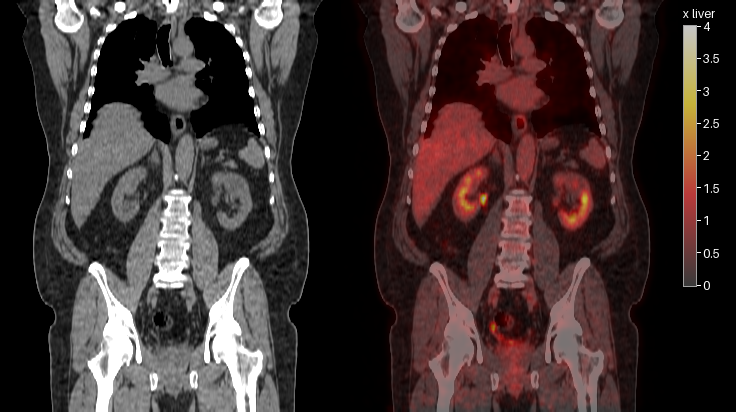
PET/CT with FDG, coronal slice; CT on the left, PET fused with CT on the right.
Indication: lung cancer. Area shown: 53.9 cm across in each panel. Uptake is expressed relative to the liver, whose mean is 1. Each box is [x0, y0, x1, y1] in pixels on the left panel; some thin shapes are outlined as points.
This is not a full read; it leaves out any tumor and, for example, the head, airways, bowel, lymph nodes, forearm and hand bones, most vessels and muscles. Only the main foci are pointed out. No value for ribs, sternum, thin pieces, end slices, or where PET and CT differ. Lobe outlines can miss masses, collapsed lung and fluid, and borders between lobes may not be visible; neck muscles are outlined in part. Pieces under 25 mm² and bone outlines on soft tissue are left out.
The plane lies in the middle of the trunk.
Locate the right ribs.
At [125, 12, 135, 18] and [106, 25, 114, 30] and [98, 37, 103, 43] and [94, 50, 98, 58] and [92, 66, 96, 74] and [88, 87, 93, 96] and [85, 103, 90, 111] and [80, 122, 85, 130] and [72, 144, 76, 155] and [68, 169, 71, 177] and [66, 197, 68, 202].
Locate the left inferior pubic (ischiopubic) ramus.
At [189, 371, 197, 389].
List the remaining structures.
Right upper lobe: [96, 16, 156, 80]; mean uptake 0.3 times the liver's
Left ribs: [204, 12, 215, 21] and [225, 25, 234, 33] and [236, 37, 242, 46] and [244, 53, 248, 61] and [245, 69, 250, 77] and [249, 87, 253, 96] and [254, 106, 259, 118] and [258, 125, 263, 133] and [265, 147, 268, 158] and [269, 172, 273, 180] and [270, 197, 274, 202]
Right inferior pubic (ischiopubic) ramus: [150, 375, 156, 389]
Sacrum: [172, 284, 179, 286] and [159, 284, 165, 286]
Right kidney: [110, 165, 146, 221]; mean uptake 1.5 times the liver's
Left atrium: [157, 78, 196, 108]; mean uptake 0.9 times the liver's
Right gluteus medius: [71, 275, 97, 361]; mean uptake 0.4 times the liver's
Right scapula: [91, 9, 97, 15]
Left clavicle: [214, 3, 222, 8]
Left humerus: [255, 0, 281, 27]; mean uptake 0.2 times the liver's
Portal and splenic vein: [217, 156, 224, 161]
Stomach: [200, 137, 216, 149]
Right middle lobe: [105, 75, 136, 86]
Left kidney: [211, 172, 252, 230]; mean uptake 1.3 times the liver's
Left iliac vein: [184, 284, 195, 302]
Pulmonary artery: [143, 66, 167, 80] and [182, 59, 202, 74]; mean uptake 0.8 times the liver's
Left adrenal gland: [202, 156, 204, 168]
Right humerus: [56, 0, 82, 33]; mean uptake 0.3 times the liver's
Right femur: [88, 334, 132, 411]; mean uptake 0.3 times the liver's
Right iliac vein: [147, 287, 156, 302]
Left gluteus medius: [243, 268, 267, 342]; mean uptake 0.4 times the liver's
Right lower lobe: outline 96,81 116,81 117,84 129,84 130,87 142,87 143,84 147,84 148,87 152,87 151,93 154,97 154,102 151,105 154,112 164,115 166,119 168,128 167,143 164,143 164,140 160,139 159,136 153,136 147,130 145,119 142,118 142,108 133,105 132,102 122,102 121,99 114,99 113,102 104,102 103,105 100,105 94,112 94,118 89,122 91,127 88,136 84,136 95,93; mean uptake 0.4 times the liver's
Right ilium and acetabulum: outline 92,262 97,262 100,265 104,272 108,289 111,290 113,296 119,300 131,315 132,327 138,340 140,361 137,361 135,350 125,339 114,339 113,336 110,339 106,339 104,336 103,331 108,324 109,312 103,290 97,278 89,271; mean uptake 0.4 times the liver's
Left iliopsoas: [192, 203, 231, 305]; mean uptake 0.3 times the liver's
Spleen: [239, 137, 263, 168]; mean uptake 0.7 times the liver's
Left upper lobe: [185, 19, 248, 90]; mean uptake 0.3 times the liver's
Right clavicle: [115, 3, 124, 11]
Right iliopsoas: outline 154,203 157,203 159,209 156,249 149,274 140,290 137,302 132,311 129,311 111,292 106,272 113,272 120,281 127,280 129,253 140,228 144,224 147,212 150,211; mean uptake 0.3 times the liver's
Aorta: [175, 134, 193, 180] and [174, 37, 193, 55]; mean uptake 0.8 times the liver's
Liver: [71, 103, 154, 227]; here 1.0 times the whole liver's mean
Right gluteus minimus: [88, 290, 107, 349]; mean uptake 0.5 times the liver's
Pancreas: [225, 162, 235, 168]
Left femur: [213, 331, 262, 411]; mean uptake 0.2 times the liver's
Left ilium and acetabulum: outline 239,259 248,259 249,262 244,268 233,293 232,317 236,321 240,333 223,333 219,339 211,342 209,346 209,361 204,361 206,334 210,327 210,309 227,292 234,274 235,265; mean uptake 0.4 times the liver's
Left lower lobe: [192, 87, 259, 136] and [201, 87, 203, 90]; mean uptake 0.3 times the liver's
Vertebrae (parts of six levels): [163, 0, 178, 11] and [172, 190, 181, 193] and [165, 197, 190, 214] and [161, 218, 189, 236] and [158, 240, 188, 258] and [155, 262, 185, 280]; mean uptake 0.7 times the liver's
Right adrenal gland: [148, 147, 157, 161]
Left gluteus minimus: outline 237,290 241,293 244,320 254,345 248,345 246,342 245,334 239,327 234,314 233,303; mean uptake 0.4 times the liver's
On PET there is increased uptake at [228, 215, 233, 221] and [239, 194, 246, 214], in or next to the left kidney (highest among them: peak uptake 3.0 times the liver's mean). Increased uptake in or close to the right kidney lies at [118, 187, 125, 196], [120, 200, 132, 208] and [139, 194, 144, 205]; brightest of these: peak above 4 times the liver's mean, the top of the scale.
Further areas of uptake in the abdomen or pelvis: [151, 325, 153, 330]; peak uptake 2.6 times the liver's mean.